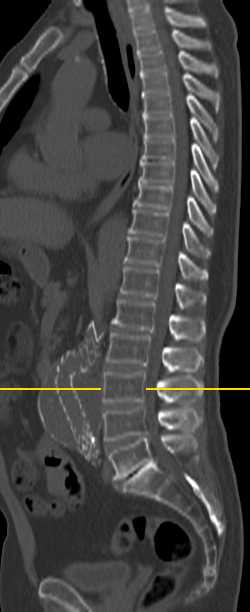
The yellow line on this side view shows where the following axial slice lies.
The line runs through the body of L3.
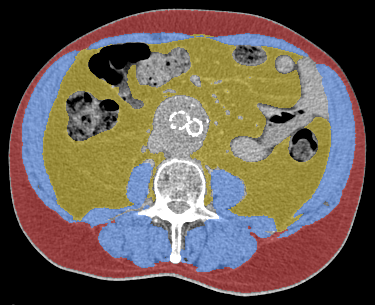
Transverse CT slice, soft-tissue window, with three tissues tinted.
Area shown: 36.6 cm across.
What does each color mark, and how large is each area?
Red: subcutaneous fat, 181 cm²
Yellow: visceral fat, 246 cm²
Blue: skeletal muscle, 174 cm²